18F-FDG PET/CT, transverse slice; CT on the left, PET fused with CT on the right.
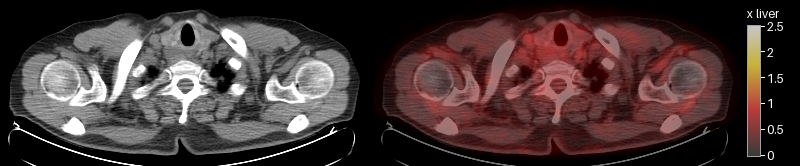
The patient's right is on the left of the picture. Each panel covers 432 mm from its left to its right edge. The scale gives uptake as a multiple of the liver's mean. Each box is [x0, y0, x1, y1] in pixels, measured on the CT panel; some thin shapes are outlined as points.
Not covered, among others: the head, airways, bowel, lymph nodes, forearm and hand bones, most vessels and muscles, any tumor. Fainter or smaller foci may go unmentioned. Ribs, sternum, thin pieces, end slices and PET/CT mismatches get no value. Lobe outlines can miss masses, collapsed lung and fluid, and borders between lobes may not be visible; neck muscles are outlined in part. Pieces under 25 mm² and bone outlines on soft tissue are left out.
The slice passes through the thoracic inlet.
Outlined structures:
Left upper lobe: [213, 63, 233, 80] and [220, 82, 229, 90]
Left thyroid lobe: [199, 37, 208, 50]
Right thyroid lobe: [162, 32, 171, 46]
Left deep back muscles: [190, 96, 214, 119]; mean uptake 0.3 times the liver's
Right deep back muscles: [156, 96, 180, 118]; mean uptake 0.3 times the liver's
Left clavicle: [223, 29, 246, 57]; mean uptake 0.3 times the liver's
Right clavicle: outline 135,41 139,42 139,47 122,89 115,98 108,100 118,80 121,58
Left humerus: [294, 60, 333, 100]; mean uptake 0.2 times the liver's
Right humerus: [41, 61, 80, 102]; mean uptake 0.2 times the liver's
Left scapula: [266, 79, 306, 103] and [288, 114, 308, 131]; mean uptake 0.3 times the liver's
Right scapula: [67, 71, 106, 106] and [63, 117, 84, 134]; mean uptake 0.3 times the liver's
Vertebrae (parts of two levels): [170, 60, 199, 72] and outline 181,75 194,75 209,90 190,101 183,122 179,121 183,112 181,100 172,94 157,94 174,76
Right ribs: [133, 66, 145, 76] and outline 167,69 171,73 171,78 154,85 144,96 135,97 136,90 158,79
Left ribs: [229, 59, 239, 69] and [199, 70, 213, 84] and [229, 85, 243, 94]